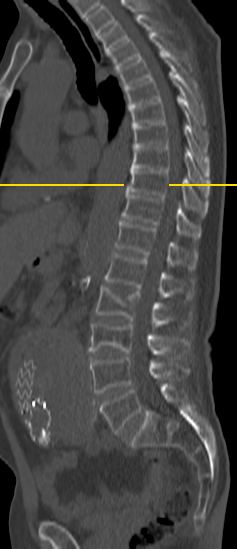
The yellow line on this side view shows where the following axial slice lies.
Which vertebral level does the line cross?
The line crosses the T10 vertebral body.
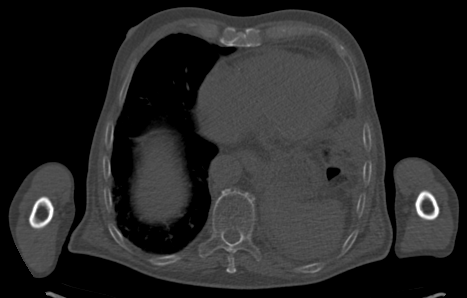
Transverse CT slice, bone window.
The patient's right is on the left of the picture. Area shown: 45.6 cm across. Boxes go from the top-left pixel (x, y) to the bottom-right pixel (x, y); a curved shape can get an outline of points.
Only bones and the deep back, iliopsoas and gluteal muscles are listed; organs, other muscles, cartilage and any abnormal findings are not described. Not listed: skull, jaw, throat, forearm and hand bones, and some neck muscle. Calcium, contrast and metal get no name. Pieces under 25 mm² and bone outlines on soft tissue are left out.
The part of T9 is at (227, 254) to (235, 272). The T10 vertebra is at (199, 190) to (261, 259). Left 5th rib: (344, 56) to (360, 99). Left 6th rib: (363, 125) to (370, 150). Left 7th rib: (363, 161) to (370, 185). Left 8th rib: (357, 194) to (364, 216). Left 9th rib: (339, 231) to (357, 255). The left 10th rib is at (294, 264) to (322, 272). The right 5th rib is at (119, 64) to (133, 104). Right 6th rib at (105, 122) to (112, 147). Right 7th rib: (104, 156) to (110, 179). Right 8th rib: (105, 188) to (111, 209). The right 9th rib is at (110, 225) to (126, 248). Right 10th rib: (150, 255) to (180, 264). The sternum is at (222, 31) to (253, 46). Left humerus at (415, 189) to (438, 220). The right humerus is at (29, 195) to (53, 229). Left deep back muscles at (238, 254) to (280, 275). The right deep back muscles are at (184, 253) to (226, 269).